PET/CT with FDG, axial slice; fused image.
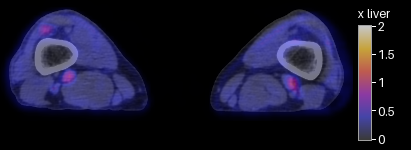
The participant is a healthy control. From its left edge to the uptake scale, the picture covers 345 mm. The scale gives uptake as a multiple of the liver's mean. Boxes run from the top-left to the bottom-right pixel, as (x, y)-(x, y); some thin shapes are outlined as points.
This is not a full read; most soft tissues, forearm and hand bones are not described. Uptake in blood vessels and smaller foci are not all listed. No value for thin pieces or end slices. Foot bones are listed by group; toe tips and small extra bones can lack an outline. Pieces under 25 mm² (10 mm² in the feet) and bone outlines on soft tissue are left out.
The slice passes through the thighs.
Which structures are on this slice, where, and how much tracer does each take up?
| Structure | Location | Uptake |
|---|---|---|
| left femur | (277, 40)-(321, 79) | about 0.1 x liver |
| right femur | (35, 38)-(77, 74) | about 0.1 x liver |